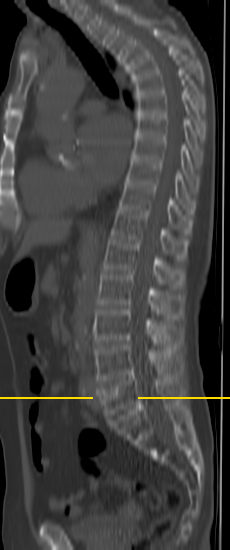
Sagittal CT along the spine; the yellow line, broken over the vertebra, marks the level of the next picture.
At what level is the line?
The slice is at L5.
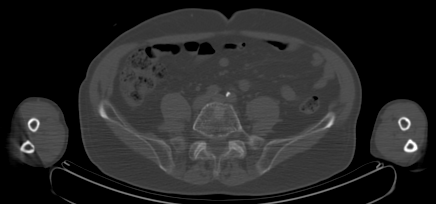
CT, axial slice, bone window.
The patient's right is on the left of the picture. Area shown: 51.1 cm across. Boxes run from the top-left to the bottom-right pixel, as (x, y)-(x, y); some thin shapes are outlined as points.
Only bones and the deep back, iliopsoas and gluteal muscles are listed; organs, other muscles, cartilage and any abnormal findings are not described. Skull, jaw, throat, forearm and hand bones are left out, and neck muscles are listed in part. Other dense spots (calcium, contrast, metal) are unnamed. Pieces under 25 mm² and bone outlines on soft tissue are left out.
On this slice:
L5 vertebra: (193, 103)-(243, 136) and outline (230, 147) (235, 147) (239, 153) (237, 156) (221, 159) (217, 174) (214, 174) (213, 171) (215, 162) (212, 158) (196, 157) (201, 148) (217, 158) (226, 153)
Left ilium: outline (330, 112) (334, 114) (331, 126) (285, 146) (270, 167) (259, 173) (256, 166) (266, 144) (272, 140) (301, 135)
Right ilium: outline (102, 100) (107, 101) (112, 111) (131, 129) (150, 139) (161, 140) (169, 147) (173, 163) (170, 172) (160, 167) (153, 151) (144, 141) (101, 116) (98, 110)
Sacrum: (247, 136)-(262, 147) and (191, 142)-(204, 156) and (231, 141)-(244, 155) and (171, 137)-(184, 147)
Left deep back muscles: (223, 160)-(254, 184)
Right deep back muscles: (176, 155)-(211, 183)
Left gluteus medius: outline (319, 133) (322, 136) (316, 145) (276, 162) (277, 157) (287, 147)
Right gluteus medius: outline (109, 124) (146, 144) (153, 154) (153, 159) (146, 158) (120, 140) (110, 130)
Left psoas: (246, 97)-(277, 132)
Right psoas: (162, 94)-(189, 131)